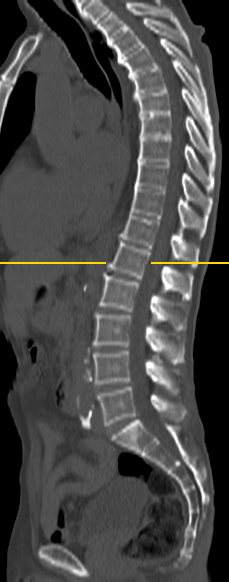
The yellow line on this side view shows where the following axial slice lies.
The line crosses the L1 vertebral body.
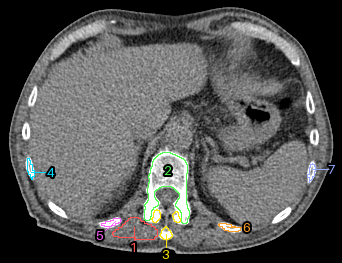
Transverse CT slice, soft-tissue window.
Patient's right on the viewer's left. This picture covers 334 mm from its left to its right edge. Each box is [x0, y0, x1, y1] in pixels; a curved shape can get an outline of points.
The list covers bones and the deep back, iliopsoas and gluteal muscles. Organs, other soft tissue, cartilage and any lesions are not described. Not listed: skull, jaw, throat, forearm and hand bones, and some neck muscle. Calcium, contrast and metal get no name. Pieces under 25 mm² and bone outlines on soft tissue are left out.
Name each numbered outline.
1: right paraspinal muscles
2: L1
3: T12
4: right rib 10
5: right rib 12
6: left rib 12
7: left rib 10
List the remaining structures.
Left rib 8: [307, 92, 314, 113]
Left rib 9: [310, 130, 317, 145]
Left rib 11: [272, 209, 289, 222]
Right rib 8: [28, 87, 37, 105]
Right rib 9: [22, 124, 29, 139]
Right rib 11: [48, 203, 66, 217]
Left paraspinal muscles: [176, 217, 226, 245]